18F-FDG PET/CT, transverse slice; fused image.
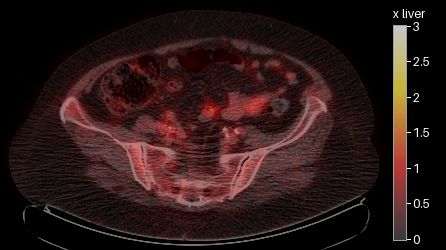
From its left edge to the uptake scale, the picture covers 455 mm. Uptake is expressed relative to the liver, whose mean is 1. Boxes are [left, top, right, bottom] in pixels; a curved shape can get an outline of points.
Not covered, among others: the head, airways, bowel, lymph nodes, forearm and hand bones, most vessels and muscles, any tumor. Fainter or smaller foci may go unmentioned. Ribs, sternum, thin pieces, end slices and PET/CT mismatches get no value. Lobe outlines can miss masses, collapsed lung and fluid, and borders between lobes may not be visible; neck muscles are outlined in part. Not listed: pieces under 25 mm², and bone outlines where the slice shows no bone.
Pelvic level.
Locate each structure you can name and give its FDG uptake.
On this slice:
- Left iliac artery: [234, 128, 240, 133]
- Right iliac artery: [156, 119, 161, 125]
- Left iliac vein: [225, 134, 238, 144]
- Right iliac vein: [158, 125, 166, 133]
- Right paraspinal muscles: [161, 196, 180, 206]
- Left gluteus maximus: [232, 170, 312, 208]; about 0.2 x liver
- Right gluteus maximus: [86, 165, 151, 204]; about 0.2 x liver
- Left gluteus medius: outline 320,120 326,121 328,131 320,151 312,160 258,176 260,167 270,155 299,143; about 0.3 x liver
- Right gluteus medius: [67, 125, 129, 173]; about 0.3 x liver
- Left iliopsoas muscle: outline 300,112 301,118 295,129 279,141 252,147 241,133 246,126 252,126 262,133 281,131; about 0.3 x liver
- Right iliopsoas muscle: [99, 116, 157, 141]; about 0.4 x liver
- Left iliac bone: outline 309,97 319,99 326,110 319,113 298,138 268,152 249,184 231,197 235,182 247,159 246,154 288,136 303,118; about 0.6 x liver
- Right iliac bone: outline 70,97 76,99 81,113 94,126 109,131 125,142 141,143 141,154 151,178 148,189 135,179 127,152 121,145 105,133 62,120 61,107; about 0.7 x liver
- Sacrum: [143, 144, 245, 206]; about 0.6 x liver